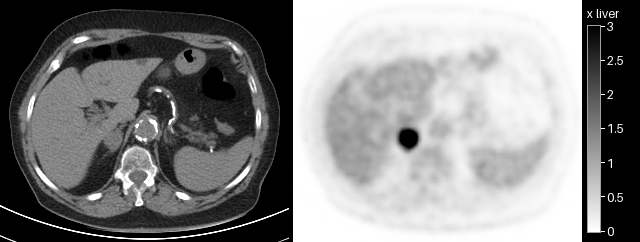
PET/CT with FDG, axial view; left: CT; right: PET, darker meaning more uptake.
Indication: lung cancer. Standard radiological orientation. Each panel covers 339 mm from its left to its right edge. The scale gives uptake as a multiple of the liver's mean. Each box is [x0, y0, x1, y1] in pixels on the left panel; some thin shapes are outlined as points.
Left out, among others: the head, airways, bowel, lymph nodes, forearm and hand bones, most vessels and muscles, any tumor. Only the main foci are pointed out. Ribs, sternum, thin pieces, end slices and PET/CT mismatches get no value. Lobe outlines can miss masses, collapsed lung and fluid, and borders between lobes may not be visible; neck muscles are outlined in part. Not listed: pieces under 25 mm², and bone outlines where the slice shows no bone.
Abdominal level.
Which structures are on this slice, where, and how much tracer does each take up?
On this slice:
- Left adrenal gland: [164, 134, 170, 142]
- Liver: [32, 57, 160, 188]; here 1.0 times the whole liver's mean
- Pancreas: [196, 131, 206, 139]
- Spleen: [174, 137, 252, 191]; mean uptake 0.8 times the liver's
- Stomach: [175, 48, 205, 74] and [161, 67, 168, 75]; mean uptake 0.8 times the liver's
- Aorta: [134, 119, 157, 141]; mean uptake 0.9 times the liver's
- Inferior vena cava: [119, 115, 132, 121]
- Portal and splenic vein: [91, 108, 104, 121] and [181, 126, 198, 141] and [206, 140, 215, 150]
- Left deep back muscles: [145, 188, 190, 214]; mean uptake 0.3 times the liver's
- Right deep back muscles: [80, 190, 133, 215]; mean uptake 0.5 times the liver's
- Vertebrae (parts of two levels): [119, 147, 155, 194] and [136, 188, 144, 205]; mean uptake 0.8 times the liver's
- Right ribs: [49, 66, 55, 71] and [27, 94, 34, 118] and [35, 167, 55, 189] and [88, 194, 100, 199]
- Left ribs: [248, 77, 256, 92] and [256, 110, 260, 128] and [227, 166, 249, 188] and [176, 193, 190, 199]
Further areas of uptake in the abdomen or pelvis: [105, 128, 125, 149]; peak above 3 times the liver's mean, the top of the scale.